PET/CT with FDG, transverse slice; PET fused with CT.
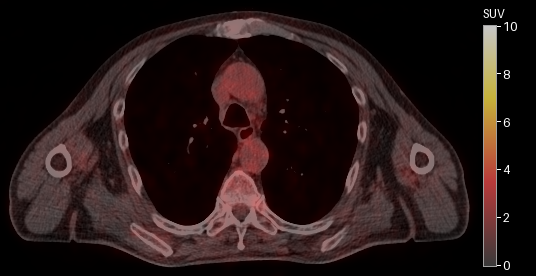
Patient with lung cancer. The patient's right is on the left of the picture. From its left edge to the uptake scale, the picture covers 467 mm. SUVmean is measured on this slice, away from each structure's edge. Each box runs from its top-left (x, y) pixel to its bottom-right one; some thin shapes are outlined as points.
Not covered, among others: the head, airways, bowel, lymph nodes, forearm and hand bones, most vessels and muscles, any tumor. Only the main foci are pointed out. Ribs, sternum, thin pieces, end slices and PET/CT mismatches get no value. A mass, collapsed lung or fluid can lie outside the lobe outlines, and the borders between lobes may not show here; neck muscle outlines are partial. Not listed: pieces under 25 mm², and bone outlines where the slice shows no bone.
Chest.
Outlined structures:
- Left lower lobe: (262, 147) to (348, 223); SUVmean 0.4
- Right lower lobe: outline (229, 162) (206, 217) (195, 223) (178, 223) (164, 215) (194, 201) (225, 171); SUVmean 0.5
- Left upper lobe: (239, 36) to (357, 166); SUVmean 0.4
- Right upper lobe: (124, 36) to (235, 214); SUVmean 0.4
- Aorta: (225, 62) to (264, 101) and (239, 138) to (268, 172); SUVmean 1.9
- Left deep back muscles: (247, 229) to (278, 246); SUVmean 0.9
- Right deep back muscles: (202, 229) to (235, 248); SUVmean 0.9
- Left humerus: (410, 143) to (433, 174); SUVmean 0.7
- Right humerus: (46, 144) to (70, 177); SUVmean 0.7
- Left scapula: (321, 230) to (343, 250)
- Right scapula: outline (132, 223) (166, 243) (171, 253) (165, 255) (142, 240) (131, 229); SUVmean 1.1
- Sternum: (218, 19) to (256, 37)
- Vertebrae (parts of two levels): (221, 170) to (260, 204) and outline (227, 207) (229, 207) (238, 223) (233, 221) (214, 235) (207, 234) (207, 230) (213, 222) (225, 217) and outline (252, 208) (256, 219) (263, 218) (274, 225) (274, 234) (258, 228) (252, 221) (244, 223) and (236, 224) to (246, 249); SUVmean 1.8
- Right ribs: (125, 59) to (144, 83) and (115, 101) to (124, 120) and (119, 132) to (127, 151) and (128, 167) to (141, 195) and outline (218, 198) (224, 212) (201, 232) (176, 234) (159, 226) (153, 218) (157, 215) (175, 224) (195, 225) (215, 209)
- Left ribs: (327, 55) to (346, 72) and (352, 88) to (365, 104) and (358, 122) to (365, 141) and (346, 162) to (357, 192) and outline (262, 199) (270, 211) (292, 224) (306, 225) (326, 219) (331, 223) (309, 234) (285, 231) (259, 212) (258, 204)